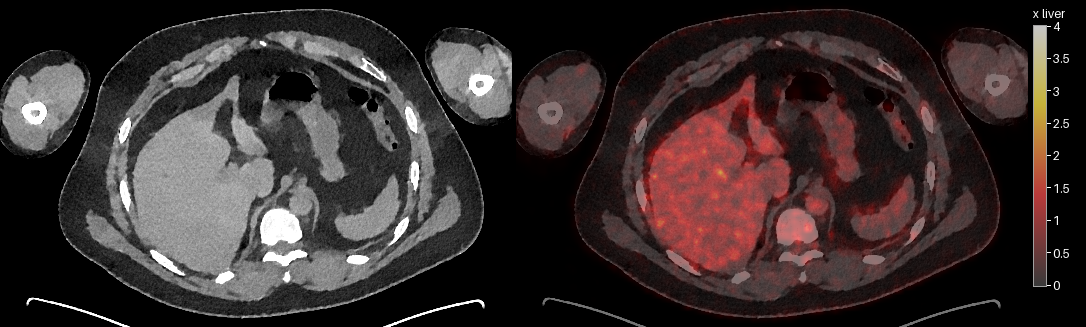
FDG PET/CT, axial view; CT on the left, PET fused with CT on the right.
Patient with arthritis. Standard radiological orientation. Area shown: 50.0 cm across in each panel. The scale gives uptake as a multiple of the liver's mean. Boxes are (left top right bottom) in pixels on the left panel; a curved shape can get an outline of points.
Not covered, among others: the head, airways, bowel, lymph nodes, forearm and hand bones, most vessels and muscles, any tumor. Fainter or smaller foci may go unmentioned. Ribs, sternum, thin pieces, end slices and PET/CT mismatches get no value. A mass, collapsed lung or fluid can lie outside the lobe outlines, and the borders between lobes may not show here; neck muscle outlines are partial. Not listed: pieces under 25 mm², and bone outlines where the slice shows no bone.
The slice passes through the abdomen.
| Structure | Location | Uptake |
|---|---|---|
| liver | (132 76 274 272) and (233 118 264 153) | here 1.0 times the whole liver's mean |
| spleen | (336 176 400 241) | mean uptake 0.5 times the liver's |
| stomach | (259 70 343 179) | mean uptake 0.2 times the liver's |
| aorta | (288 193 312 215) | mean uptake 1.0 times the liver's |
| inferior vena cava | (245 186 264 198) | - |
| portal and splenic vein | (224 164 237 175) | - |
| left deep back muscles | (292 257 350 285) | mean uptake 0.2 times the liver's |
| right deep back muscles | (226 263 280 296) | mean uptake 0.3 times the liver's |
| left humerus | (470 73 493 95) | mean uptake 0.2 times the liver's |
| right humerus | (21 101 46 123) | mean uptake 0.2 times the liver's |
| vertebrae (parts of two levels) | (259 210 301 244) and (264 250 304 267) and (284 274 289 279) | mean uptake 0.8 times the liver's |
| right ribs | (118 118 130 144) and (120 182 130 211) and (152 251 185 274) and (217 271 234 282) | - |
| left ribs | (360 58 385 81) and (406 108 416 133) and (411 163 417 190) and (388 218 407 245) and (346 255 369 264) | - |